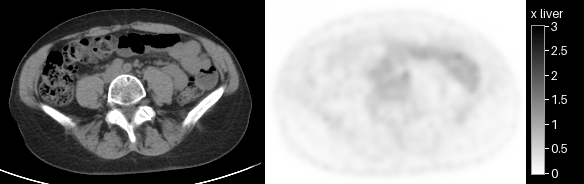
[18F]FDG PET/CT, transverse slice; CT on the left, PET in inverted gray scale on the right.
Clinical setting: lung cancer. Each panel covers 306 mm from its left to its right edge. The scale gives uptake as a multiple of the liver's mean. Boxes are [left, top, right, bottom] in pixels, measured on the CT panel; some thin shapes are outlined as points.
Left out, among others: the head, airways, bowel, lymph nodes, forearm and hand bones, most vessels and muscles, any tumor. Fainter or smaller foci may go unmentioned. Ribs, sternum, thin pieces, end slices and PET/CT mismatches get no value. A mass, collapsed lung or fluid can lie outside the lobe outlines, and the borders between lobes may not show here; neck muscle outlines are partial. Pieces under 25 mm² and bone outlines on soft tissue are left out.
Level of the iliac crests.
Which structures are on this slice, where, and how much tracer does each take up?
| Structure | Location | Uptake |
|---|---|---|
| left common iliac artery | [123, 63, 131, 71] | - |
| right common iliac artery | [112, 59, 122, 67] | - |
| left deep back muscles | [138, 122, 181, 154] | mean uptake 0.3 times the liver's |
| right deep back muscles | [75, 121, 127, 157] | mean uptake 0.2 times the liver's |
| left psoas | [144, 69, 171, 102] | mean uptake 0.2 times the liver's |
| right psoas | [77, 76, 103, 107] | mean uptake 0.3 times the liver's |
| left ilium | outline 220,88 222,93 218,99 194,122 185,123 189,113 | - |
| right ilium | [43, 106, 69, 124] | - |
| vertebrae (parts of two levels) | [108, 75, 144, 104] and [143, 107, 154, 116] and [135, 110, 149, 123] and outline 114,112 120,113 131,127 134,140 130,139 126,130 119,124 111,121 and [106, 112, 113, 121] | mean uptake 0.7 times the liver's |